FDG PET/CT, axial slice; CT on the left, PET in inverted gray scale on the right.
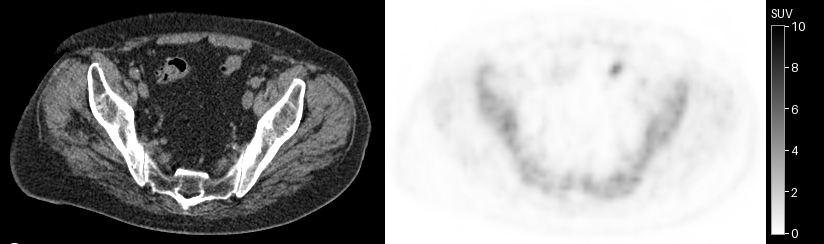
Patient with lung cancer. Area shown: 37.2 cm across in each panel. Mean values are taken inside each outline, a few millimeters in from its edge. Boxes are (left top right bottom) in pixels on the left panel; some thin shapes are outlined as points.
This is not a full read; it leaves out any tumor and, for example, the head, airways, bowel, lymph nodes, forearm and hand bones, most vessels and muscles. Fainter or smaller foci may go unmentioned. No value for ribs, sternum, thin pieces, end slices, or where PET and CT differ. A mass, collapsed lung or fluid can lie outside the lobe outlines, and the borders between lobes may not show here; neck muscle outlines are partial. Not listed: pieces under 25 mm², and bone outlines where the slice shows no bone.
The slice passes through the pelvis.
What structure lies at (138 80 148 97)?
Right iliac vein.
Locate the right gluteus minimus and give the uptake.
Outline 75,66 82,68 85,102 105,131 105,137 92,130 72,105 69,85; SUVmean 0.7.
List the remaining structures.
Right iliopsoas: (92 54 134 102); SUVmean 1.0
Left iliac artery: (251 77 260 87)
Left deep back muscles: (195 203 219 217); SUVmean 0.5
Left iliopsoas: (254 65 305 113); SUVmean 0.9
Right gluteus maximus: outline 55,143 85,149 134,180 144,195 145,204 123,201 88,177 75,173 64,164 55,150; SUVmean 0.5
Right gluteus medius: outline 60,75 67,80 67,107 71,117 92,140 113,151 113,157 106,156 90,144 58,139 49,130 44,92; SUVmean 0.8
Left gluteus medius: outline 329,91 341,94 350,106 344,139 322,153 278,164 289,149 325,124; SUVmean 0.8
Right deep back muscles: (155 195 180 211); SUVmean 0.6
Right ilium: (87 64 143 184); SUVmean 2.7
Left gluteus maximus: outline 320,157 328,157 328,164 312,174 301,187 275,197 256,210 241,210 241,205 275,175 298,163; SUVmean 0.5
Right iliac artery: (129 68 139 79)
Left iliac vein: (241 89 253 108)
Left gluteus minimus: outline 312,83 319,83 324,88 321,116 301,139 285,147 283,143 302,125 308,113 308,92; SUVmean 0.8
Sacrum: (144 154 241 208); SUVmean 2.2
Left ilium: outline 295,79 304,82 303,109 297,129 281,143 251,189 238,196 242,160 255,138 259,119 278,103; SUVmean 2.6